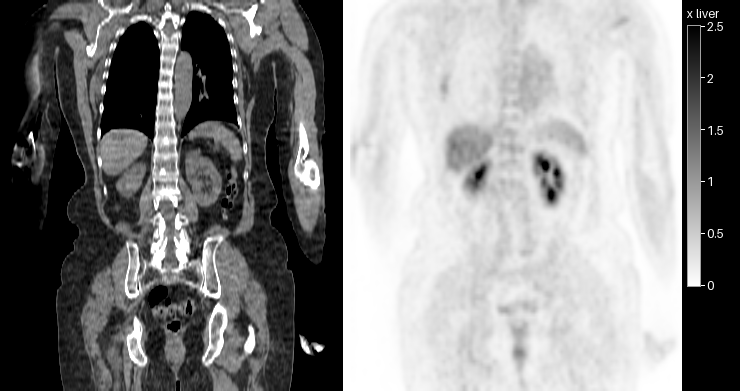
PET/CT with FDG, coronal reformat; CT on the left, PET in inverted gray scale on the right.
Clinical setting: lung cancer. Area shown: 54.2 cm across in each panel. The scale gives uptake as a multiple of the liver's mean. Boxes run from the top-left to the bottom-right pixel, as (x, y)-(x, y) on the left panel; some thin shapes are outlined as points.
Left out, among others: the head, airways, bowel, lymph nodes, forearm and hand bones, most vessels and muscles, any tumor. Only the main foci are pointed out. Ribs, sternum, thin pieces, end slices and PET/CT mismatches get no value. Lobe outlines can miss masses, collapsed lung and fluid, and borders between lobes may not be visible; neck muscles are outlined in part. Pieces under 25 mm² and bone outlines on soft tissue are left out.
The plane lies in the back part of the trunk.
On this slice:
Left kidney: (185, 150)-(221, 205); about 1.5 x liver
Right kidney: (116, 163)-(145, 196); about 1.6 x liver
Liver: (101, 131)-(146, 174); mean uptake on this slice 1.0 times the whole liver's mean
Lower lobe of the left lung: (181, 34)-(237, 137); about 0.4 x liver
Lower lobe of the right lung: (101, 41)-(159, 140); about 0.3 x liver
Upper lobe of the left lung: (183, 13)-(230, 65); about 0.2 x liver
Upper lobe of the right lung: (121, 22)-(154, 40); about 0.3 x liver
Spleen: (188, 122)-(241, 159); about 0.7 x liver
Aorta: (174, 50)-(192, 118); about 0.7 x liver
Left paraspinal muscles: (171, 0)-(187, 12)
Right paraspinal muscles: (146, 0)-(162, 18) and (141, 238)-(148, 246); about 0.5 x liver
Left gluteus maximus: (250, 307)-(267, 343)
Right gluteus maximus: (83, 269)-(111, 387); about 0.3 x liver
Left gluteus medius: (218, 244)-(262, 315); about 0.3 x liver
Right gluteus medius: (112, 247)-(127, 302); about 0.3 x liver
Left psoas muscle: (179, 178)-(197, 221); about 0.3 x liver
Right psoas muscle: (140, 178)-(150, 218); about 0.5 x liver
Left iliac bone: (202, 235)-(223, 299); about 0.4 x liver
Left iliac bone, acetabulum and ischium: (202, 303)-(227, 365); about 0.4 x liver
Right iliac bone: (125, 241)-(139, 296); about 0.5 x liver
Right pelvic bone: (127, 316)-(146, 365); about 0.4 x liver
Sacrum: (138, 260)-(203, 293); about 0.4 x liver
Left femur: (245, 328)-(254, 352)
Left humerus: (294, 122)-(308, 177); about 0.2 x liver
Left scapula: outline (255, 3) (257, 8) (255, 9) (253, 21) (260, 30) (256, 37) (250, 37) (250, 25) (247, 19) (243, 15) (239, 15) (238, 12) (234, 12) (234, 9) (241, 9) (242, 13) (246, 13) (247, 9) (250, 9) and (261, 0)-(265, 2); about 0.3 x liver
Right scapula: outline (99, 0) (102, 0) (104, 6) (131, 6) (131, 8) (128, 9) (128, 12) (115, 12) (109, 21) (104, 22) (102, 27) (99, 28) (96, 49) (93, 55) (87, 55) (87, 47) (91, 47) (95, 43) (100, 22) (109, 15) (108, 9) (99, 5)
Vertebrae (parts of 18 levels): (165, 3)-(170, 12) and (182, 3)-(187, 12) and (161, 13)-(178, 21) and (149, 16)-(163, 27) and (173, 19)-(178, 27) and (161, 31)-(177, 49) and (160, 47)-(176, 58) and (160, 59)-(173, 74) and (158, 72)-(171, 83) and (158, 84)-(171, 96) and (157, 97)-(172, 112) and (156, 113)-(174, 124) and (154, 125)-(175, 140) and (154, 144)-(176, 155) and (152, 160)-(178, 174) and (152, 178)-(178, 193) and (170, 194)-(176, 205) and (154, 197)-(159, 209) and outline (157, 213) (162, 216) (164, 222) (162, 240) (160, 237) (159, 225) (152, 224) (152, 222) (149, 221) (149, 219) (153, 219) and (175, 213)-(191, 227) and (153, 228)-(157, 237) and (174, 228)-(188, 249) and (151, 238)-(166, 255) and (174, 244)-(189, 259) and (149, 247)-(164, 259); about 0.6 x liver
Right ribs: (130, 16)-(145, 21) and (116, 28)-(123, 37) and (154, 28)-(159, 37) and (110, 44)-(115, 52) and (105, 56)-(110, 65) and (103, 69)-(107, 77) and (102, 84)-(104, 93) and (100, 103)-(102, 115) and (97, 128)-(99, 140) and (98, 156)-(100, 165) and (104, 188)-(105, 193)
Left ribs: (192, 3)-(210, 12) and (181, 16)-(184, 24) and (218, 16)-(225, 27) and (179, 31)-(180, 37) and (228, 31)-(233, 43) and (231, 47)-(235, 55) and (233, 63)-(236, 71) and (233, 75)-(236, 87) and (234, 94)-(237, 102) and (237, 116)-(241, 127) and (243, 141)-(246, 152) and (245, 172)-(247, 180)
On PET there is increased uptake at (195, 160)-(205, 171), (205, 188)-(211, 199) and (211, 169)-(216, 177), in or next to the left kidney (highest among them: peak above the display maximum of 2.5 x liver). On PET there is increased uptake at (133, 169)-(140, 180), in or next to the right kidney (peak above the display maximum of 2.5 x liver).